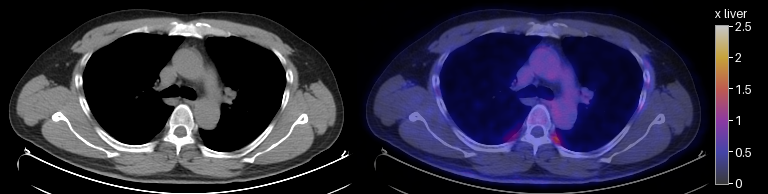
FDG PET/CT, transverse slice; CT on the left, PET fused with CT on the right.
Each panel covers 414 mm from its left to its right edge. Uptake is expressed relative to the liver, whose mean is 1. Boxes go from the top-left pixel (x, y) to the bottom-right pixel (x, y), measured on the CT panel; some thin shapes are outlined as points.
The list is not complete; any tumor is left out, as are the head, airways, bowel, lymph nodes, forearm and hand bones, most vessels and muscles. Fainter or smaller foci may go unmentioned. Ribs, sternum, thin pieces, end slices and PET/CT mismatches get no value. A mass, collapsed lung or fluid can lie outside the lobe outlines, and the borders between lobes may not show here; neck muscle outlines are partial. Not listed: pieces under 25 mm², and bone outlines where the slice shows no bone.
Thoracic level.
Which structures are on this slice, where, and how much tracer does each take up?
| Structure | Location | Uptake |
|---|---|---|
| lower lobe of the left lung | (200, 120) to (258, 151) | about 0.3 x liver |
| lower lobe of the right lung | outline (165, 106) (173, 109) (160, 130) (147, 141) (126, 143) (109, 133) (142, 124) | - |
| upper lobe of the left lung | (207, 37) to (285, 133) | about 0.2 x liver |
| upper lobe of the right lung | (83, 33) to (183, 132) | about 0.2 x liver |
| aorta | (172, 48) to (202, 78) and (194, 98) to (220, 129) | about 0.7 x liver |
| pulmonary artery | (208, 78) to (217, 97) | - |
| left paraspinal muscles | (181, 145) to (205, 165) | about 0.3 x liver |
| right paraspinal muscles | (152, 143) to (174, 163) | about 0.3 x liver |
| left scapula | outline (303, 114) (306, 115) (307, 120) (304, 123) (296, 124) (283, 140) (272, 148) (258, 154) (252, 161) (245, 160) (266, 150) (282, 139) (289, 132) (295, 121) | - |
| right scapula | outline (57, 112) (60, 112) (67, 119) (72, 129) (87, 142) (96, 147) (102, 148) (106, 151) (116, 152) (117, 154) (108, 156) (103, 150) (84, 142) (73, 132) (69, 125) (64, 120) (62, 119) (54, 120) (52, 118) (52, 116) | - |
| sternum | (170, 23) to (201, 36) | - |
| vertebrae (parts of two levels) | (164, 105) to (193, 145) and (176, 145) to (180, 152) | - |
| right ribs | (127, 29) to (139, 33) and (82, 53) to (89, 65) and (76, 76) to (81, 87) and (80, 98) to (89, 116) and outline (99, 130) (122, 144) (138, 146) (146, 144) (150, 145) (150, 148) (146, 151) (128, 151) (115, 148) (101, 137) (98, 133) | - |
| left ribs | (274, 51) to (285, 63) and (286, 71) to (292, 82) and (282, 92) to (288, 108) and outline (271, 125) (266, 136) (243, 155) (218, 157) (207, 155) (202, 149) (204, 147) (220, 153) (239, 154) | - |